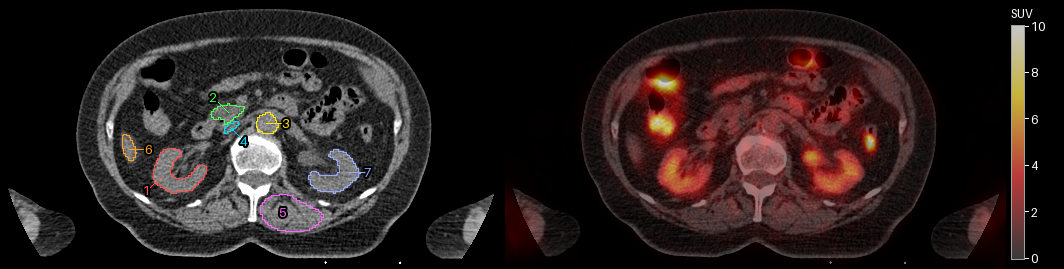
18F-FDG PET/CT, axial slice; left: CT; right: fused PET/CT.
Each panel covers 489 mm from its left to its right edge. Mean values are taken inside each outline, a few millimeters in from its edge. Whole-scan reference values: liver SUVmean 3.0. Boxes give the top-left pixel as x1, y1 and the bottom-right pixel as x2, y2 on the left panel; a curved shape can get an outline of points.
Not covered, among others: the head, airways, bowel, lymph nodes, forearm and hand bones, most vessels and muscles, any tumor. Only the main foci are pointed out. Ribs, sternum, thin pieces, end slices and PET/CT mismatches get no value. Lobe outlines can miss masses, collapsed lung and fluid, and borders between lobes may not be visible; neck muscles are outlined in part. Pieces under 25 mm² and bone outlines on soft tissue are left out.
The slice passes through the abdomen.
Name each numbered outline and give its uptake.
1: right kidney, mean SUV 4.3, above the liver
2: pancreas, mean SUV 1.8, below the liver
3: aorta, mean SUV 2.0, below the liver
4: IVC
5: left paraspinal muscles, mean SUV 1.0
6: liver
7: left kidney, mean SUV 4.3, above the liver
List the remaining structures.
Right paraspinal muscles: x1=180 y1=195 x2=246 y2=228; mean SUV 0.8
Vertebra: x1=231 y1=137 x2=281 y2=173 and outline 240,183 253,189 269,186 266,193 256,200 255,221 248,221 251,200 246,193 240,190; mean SUV 1.6
Right ribs: x1=107 y1=123 x2=112 y2=136 and x1=134 y1=192 x2=149 y2=202 and x1=187 y1=200 x2=199 y2=205
Left ribs: x1=394 y1=121 x2=400 y2=131 and x1=361 y1=188 x2=375 y2=197 and x1=319 y1=200 x2=329 y2=205
On PET there is increased uptake at x1=316 y1=178 x2=336 y2=189 and x1=338 y1=163 x2=352 y2=176, in or next to the left kidney (highest among them: SUV up to 5.5 here). On PET there is increased uptake at x1=160 y1=157 x2=176 y2=189 and x1=178 y1=177 x2=184 y2=185, in or next to the right kidney (highest among them: SUV up to 5.9 here).
There is increased uptake outside the named organs at x1=145 y1=73 x2=174 y2=93, x1=359 y1=134 x2=370 y2=150 and x1=299 y1=61 x2=307 y2=66 (brightest of these: peak above the display maximum of SUV 10). Uptake is also increased at x1=144 y1=114 x2=168 y2=135 and x1=300 y1=151 x2=313 y2=163 (brightest of these: SUV up to 9.3 here).